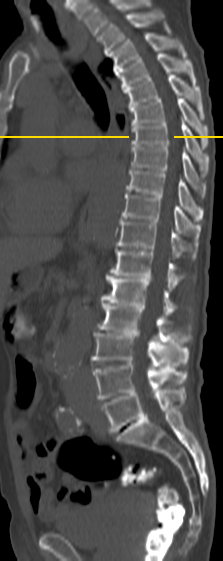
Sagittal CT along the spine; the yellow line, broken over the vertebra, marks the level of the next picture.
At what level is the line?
The line runs through the body of T7.
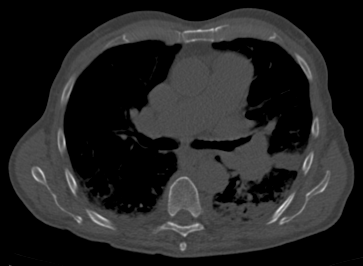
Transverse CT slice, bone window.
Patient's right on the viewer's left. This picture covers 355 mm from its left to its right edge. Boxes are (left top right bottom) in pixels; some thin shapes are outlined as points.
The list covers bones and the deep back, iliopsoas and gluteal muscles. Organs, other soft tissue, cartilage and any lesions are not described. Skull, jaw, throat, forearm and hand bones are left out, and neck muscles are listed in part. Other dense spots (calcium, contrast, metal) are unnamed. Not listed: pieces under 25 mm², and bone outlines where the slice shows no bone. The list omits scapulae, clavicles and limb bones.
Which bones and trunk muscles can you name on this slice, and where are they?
On this slice:
- Part of T6: (180 243 185 249)
- T7 vertebra: (168 176 201 217) and (150 221 202 235)
- Left 3rd rib: (270 33 276 40)
- Left 4th rib: (296 55 312 80)
- Left 5th rib: (311 118 318 137)
- Left 6th rib: (302 152 312 174)
- Left 7th rib: (266 193 293 223)
- Right 3rd rib: (103 35 129 49)
- Right 4th rib: (60 76 73 105)
- Right 5th rib: (57 130 65 154)
- Right 6th rib: (65 170 76 195)
- Right 7th rib: (86 210 115 229)
- Sternum: (180 28 217 42)
- Left deep back muscles: (190 233 227 249)
- Right deep back muscles: (142 232 176 248)